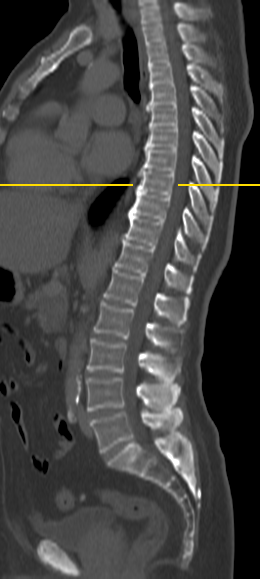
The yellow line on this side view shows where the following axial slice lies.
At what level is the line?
The line crosses the T9 vertebral body.
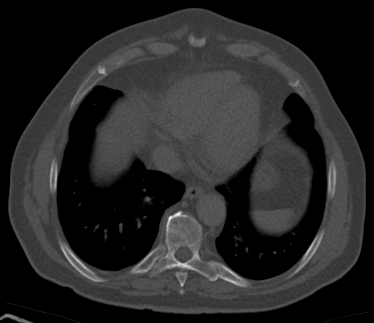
Axial CT, bone window.
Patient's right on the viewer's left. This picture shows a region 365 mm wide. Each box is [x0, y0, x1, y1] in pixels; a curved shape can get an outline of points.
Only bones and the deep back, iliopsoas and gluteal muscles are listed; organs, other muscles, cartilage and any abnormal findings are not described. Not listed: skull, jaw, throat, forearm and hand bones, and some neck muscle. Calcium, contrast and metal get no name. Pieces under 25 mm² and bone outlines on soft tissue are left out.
| Structure | Location |
|---|---|
| part of T8 | [175, 272, 187, 285] |
| T9 vertebra | [151, 212, 218, 281] |
| left 6th rib | [289, 80, 304, 96] |
| left 7th rib | [328, 162, 335, 197] |
| left 8th rib | [288, 231, 322, 278] |
| left 9th rib | outline 209,261 215,261 225,266 248,284 238,285 226,281 218,275 |
| right 6th rib | outline 98,66 104,68 107,74 98,79 69,110 72,98 92,72 98,70 |
| right 7th rib | [49, 160, 56, 193] |
| right 8th rib | outline 60,242 64,243 86,268 105,281 92,281 80,273 66,258 |
| right 9th rib | outline 161,245 164,248 162,256 145,272 130,273 135,266 |
| left deep back muscles | [186, 275, 230, 294] |
| right deep back muscles | [134, 272, 176, 291] |